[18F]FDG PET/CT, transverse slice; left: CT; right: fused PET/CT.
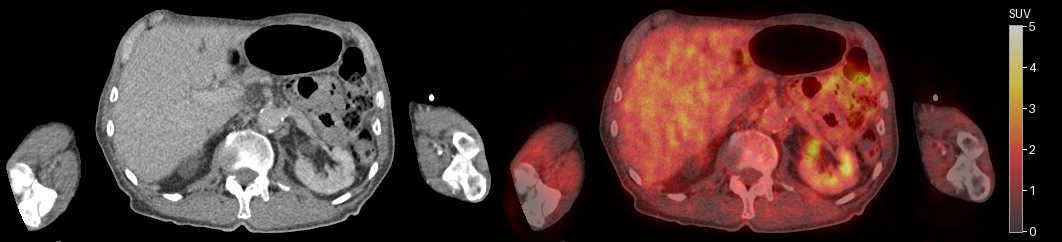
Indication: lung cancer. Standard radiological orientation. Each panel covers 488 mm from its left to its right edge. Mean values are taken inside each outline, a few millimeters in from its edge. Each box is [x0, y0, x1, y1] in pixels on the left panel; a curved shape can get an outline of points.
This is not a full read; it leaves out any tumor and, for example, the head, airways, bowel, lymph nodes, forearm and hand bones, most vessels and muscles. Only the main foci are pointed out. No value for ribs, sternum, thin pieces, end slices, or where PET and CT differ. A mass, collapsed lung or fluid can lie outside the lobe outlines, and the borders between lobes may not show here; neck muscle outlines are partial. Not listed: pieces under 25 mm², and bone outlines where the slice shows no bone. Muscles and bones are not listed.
The slice passes through the abdomen.
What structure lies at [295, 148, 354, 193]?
Left kidney, SUVmean about 2.5, above the liver.
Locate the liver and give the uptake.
At [115, 26, 253, 181]; SUVmean about 2.1.
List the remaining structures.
Right adrenal gland: [206, 128, 222, 138]
Inferior vena cava: [208, 103, 237, 129]; SUVmean about 1.9, similar to the liver
Stomach: [238, 25, 340, 72]; SUVmean about 0.3, well below the liver
Pancreas: [237, 65, 270, 84]; SUVmean about 1.9, similar to the liver
Portal and splenic vein: [191, 83, 243, 102] and [257, 76, 271, 82]; SUVmean about 2.0, similar to the liver
Aorta: [258, 107, 282, 130]; SUVmean about 1.6, below the liver